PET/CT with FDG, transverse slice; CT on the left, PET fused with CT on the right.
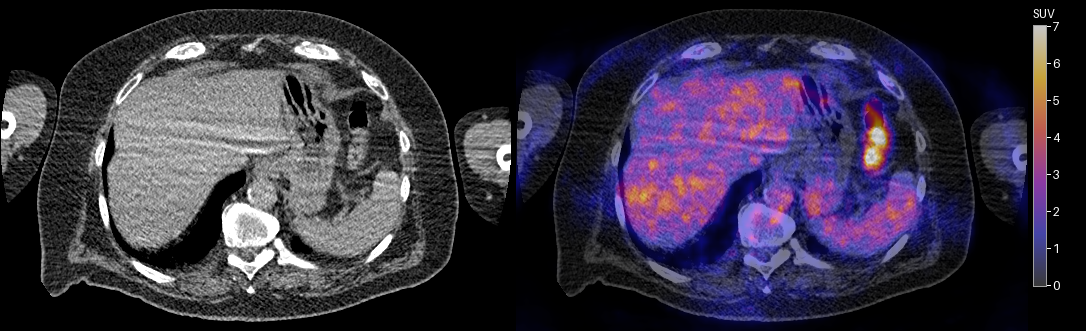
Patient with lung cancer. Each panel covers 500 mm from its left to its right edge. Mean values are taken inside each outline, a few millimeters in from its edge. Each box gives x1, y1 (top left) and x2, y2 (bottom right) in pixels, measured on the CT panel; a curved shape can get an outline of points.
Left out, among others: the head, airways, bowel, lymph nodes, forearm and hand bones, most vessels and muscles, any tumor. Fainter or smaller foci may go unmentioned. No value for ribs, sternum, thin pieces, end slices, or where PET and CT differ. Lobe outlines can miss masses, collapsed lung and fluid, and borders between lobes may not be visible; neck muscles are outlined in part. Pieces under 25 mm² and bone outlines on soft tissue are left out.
Level of the lung bases and upper abdomen.
Anatomy and uptake:
Liver: x1=107 y1=70 x2=288 y2=246; SUVmean 2.6 outside the foci
Left lower lobe: x1=292 y1=238 x2=308 y2=252
Right lower lobe: outline 240,171 243,183 220,205 220,229 216,241 196,263 177,269 161,269 129,254 121,246 114,227 123,241 138,250 143,248 151,252 180,241 203,214 218,184 and x1=104 y1=133 x2=113 y2=167; SUVmean 0.7
Spleen: x1=294 y1=170 x2=399 y2=255; SUVmean 2.6
Stomach: x1=277 y1=71 x2=340 y2=215; SUVmean 1.4; within 1 cm of its outline or inside it: peak SUV 5.4 in this picture
Aorta: x1=248 y1=179 x2=277 y2=209; SUVmean 2.5
Inferior vena cava: x1=214 y1=159 x2=242 y2=174; SUVmean 2.0
Left deep back muscles: x1=257 y1=265 x2=314 y2=291; SUVmean 0.6
Right deep back muscles: x1=186 y1=268 x2=243 y2=295; SUVmean 0.7
Left humerus: x1=496 y1=145 x2=511 y2=170; SUVmean 1.0
Right humerus: x1=0 y1=112 x2=15 y2=137; SUVmean 0.3
Vertebrae (parts of two levels): outline 235,205 240,208 234,215 243,239 273,237 257,246 228,246 224,238 223,215 227,216 and outline 240,205 248,205 254,210 262,211 271,219 276,219 276,234 271,234 268,221 264,221 257,215 249,214 249,211 241,209 and x1=257 y1=250 x2=271 y2=258 and x1=228 y1=255 x2=271 y2=278
Right ribs: x1=117 y1=75 x2=140 y2=103 and x1=95 y1=144 x2=105 y2=164 and x1=100 y1=196 x2=108 y2=226 and x1=135 y1=262 x2=174 y2=281
Left ribs: x1=363 y1=73 x2=387 y2=100 and x1=400 y1=131 x2=408 y2=152 and x1=401 y1=178 x2=408 y2=201 and x1=366 y1=236 x2=390 y2=261 and outline 276,239 289,253 311,266 284,262 273,244
An area of increased uptake lies in the lower chest or upper abdomen, left of the midline, covering x1=349 y1=106 x2=371 y2=168; peak above SUV 7, the top of the scale. There is a focus of increased uptake in the liver (peak SUV 5.9 in this picture), at x1=112 y1=184 x2=139 y2=203. A focus of increased uptake lies in the liver, at x1=174 y1=177 x2=187 y2=189; peak SUV 5.0 in this picture. A focus of increased uptake lies in the liver, at x1=158 y1=177 x2=169 y2=195; peak SUV 4.9 in this picture. A focus of increased uptake lies in the liver, at x1=142 y1=193 x2=157 y2=211; peak SUV 4.7 in this picture.